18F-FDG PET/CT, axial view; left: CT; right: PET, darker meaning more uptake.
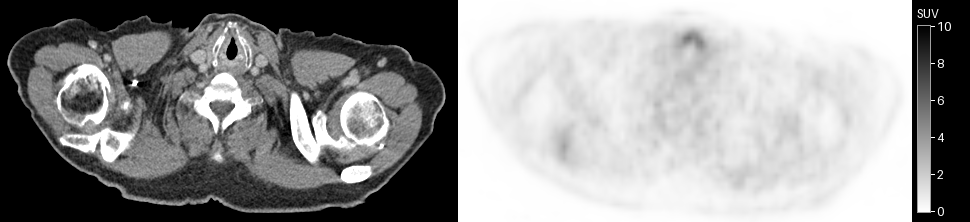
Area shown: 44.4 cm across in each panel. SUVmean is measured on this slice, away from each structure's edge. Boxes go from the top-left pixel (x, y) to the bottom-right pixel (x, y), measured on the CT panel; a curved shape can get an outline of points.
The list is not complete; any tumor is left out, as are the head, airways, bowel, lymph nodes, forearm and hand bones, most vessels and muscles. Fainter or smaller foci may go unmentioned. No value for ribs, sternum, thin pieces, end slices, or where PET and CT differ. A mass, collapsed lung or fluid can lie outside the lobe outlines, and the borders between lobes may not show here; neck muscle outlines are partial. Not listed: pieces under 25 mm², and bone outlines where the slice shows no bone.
The slice passes through the lower neck.
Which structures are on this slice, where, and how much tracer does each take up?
Right lobe of the thyroid at (208, 53) to (210, 63). The left paraspinal muscles (part) are at (226, 123) to (253, 157), mean SUV 1.7. Right paraspinal muscles (part), (181, 117) to (210, 149), mean SUV 1.6. Left clavicle (291, 93) to (323, 161): mean SUV 1.4. Right clavicle, (100, 129) to (134, 160), mean SUV 2.3. The left humerus is at (340, 92) to (388, 147), mean SUV 0.7. Right humerus (57, 65) to (109, 125): mean SUV 0.8. The left scapula is at (313, 113) to (357, 151) and (341, 165) to (370, 182), mean SUV 1.4. Right scapula, (60, 130) to (102, 151), mean SUV 1.1. Vertebrae (parts of two levels) (212, 73) to (236, 85) and outline (206, 87) (218, 92) (239, 89) (243, 100) (260, 98) (262, 102) (251, 105) (245, 116) (238, 117) (223, 129) (221, 123) (234, 109) (235, 103) (228, 99) (212, 99) (208, 108) (219, 121) (215, 131) (212, 121) (195, 109) (194, 102) (180, 99) (184, 92) (202, 97): mean SUV 1.9.
Focal uptake in the lower neck, left of the midline, in front of the spine, at (222, 31) to (247, 50): SUV up to 5.4 here.